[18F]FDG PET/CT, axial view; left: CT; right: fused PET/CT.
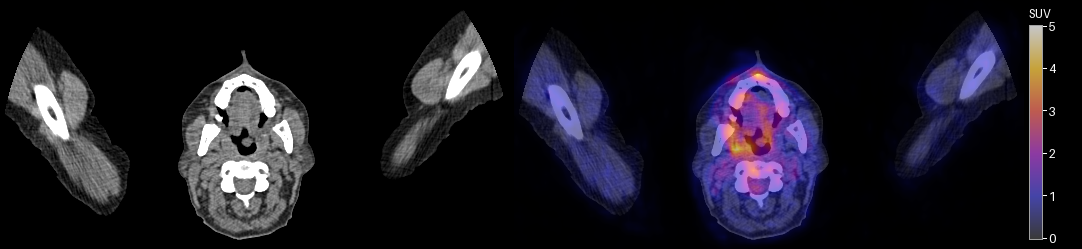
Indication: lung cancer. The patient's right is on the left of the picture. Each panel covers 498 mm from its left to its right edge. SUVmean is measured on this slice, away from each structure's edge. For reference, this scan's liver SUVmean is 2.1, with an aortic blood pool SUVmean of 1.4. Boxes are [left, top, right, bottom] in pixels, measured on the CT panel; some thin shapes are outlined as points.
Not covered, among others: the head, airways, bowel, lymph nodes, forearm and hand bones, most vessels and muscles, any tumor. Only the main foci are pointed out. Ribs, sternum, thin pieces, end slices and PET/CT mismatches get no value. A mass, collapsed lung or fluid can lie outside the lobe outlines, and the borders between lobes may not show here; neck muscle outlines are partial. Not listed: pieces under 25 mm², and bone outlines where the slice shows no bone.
Level of the upper cervical spine.
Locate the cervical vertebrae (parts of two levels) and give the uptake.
At [221, 161, 267, 191] and [237, 192, 253, 206]; SUVmean 2.4.
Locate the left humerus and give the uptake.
At [445, 52, 479, 99]; SUVmean 0.9.
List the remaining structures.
Right humerus: [36, 86, 69, 139]; SUVmean 0.8
Focal uptake at the level of the upper neck, right of the midline, in front of the spine, at [213, 120, 241, 155]: peak SUV 4.5 in this picture. A focus of increased uptake lies at the level of the upper neck, over 4 cm in front of the spine, near the midline, at [238, 71, 251, 79]; peak SUV 4.1 in this picture. There is a focus of increased uptake at the level of the upper neck, near the midline, in front of the spine (peak SUV 3.3 in this picture), at [249, 127, 257, 144]. A focus of increased uptake lies at the level of the upper neck, over 4 cm in front of the spine, at [225, 94, 234, 100]; peak SUV 3.1 in this picture.